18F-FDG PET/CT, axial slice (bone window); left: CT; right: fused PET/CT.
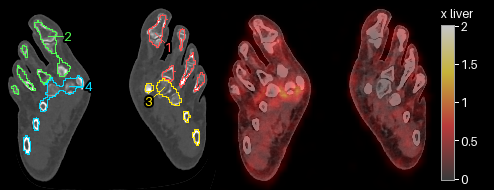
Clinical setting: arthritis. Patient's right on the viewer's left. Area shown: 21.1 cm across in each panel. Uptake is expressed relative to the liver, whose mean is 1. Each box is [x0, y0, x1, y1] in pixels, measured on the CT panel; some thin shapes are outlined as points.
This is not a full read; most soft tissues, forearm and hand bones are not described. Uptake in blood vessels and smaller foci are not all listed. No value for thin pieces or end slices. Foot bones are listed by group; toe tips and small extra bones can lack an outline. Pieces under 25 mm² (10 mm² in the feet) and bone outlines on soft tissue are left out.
Ankle or foot level.
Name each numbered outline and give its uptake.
1: left toe bones
2: right toe bones
3: left metatarsals, about 0.1 x liver
4: right metatarsals
There is a focus of increased uptake at the edge of the right metatarsals (up to 1.1 x liver), at [59, 86, 70, 98]. A focus of increased uptake lies at the edge of the right metatarsals, at [73, 86, 81, 96]; up to 1.0 x liver. A blood vessel, other physiologic uptake, inflammation or a lesion can look like this.